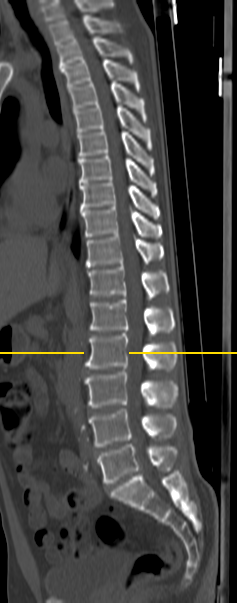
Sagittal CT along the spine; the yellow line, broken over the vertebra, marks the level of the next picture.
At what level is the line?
Level: L2.
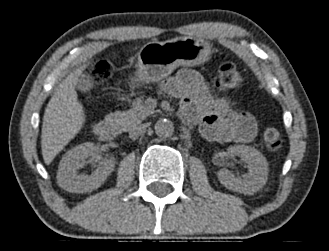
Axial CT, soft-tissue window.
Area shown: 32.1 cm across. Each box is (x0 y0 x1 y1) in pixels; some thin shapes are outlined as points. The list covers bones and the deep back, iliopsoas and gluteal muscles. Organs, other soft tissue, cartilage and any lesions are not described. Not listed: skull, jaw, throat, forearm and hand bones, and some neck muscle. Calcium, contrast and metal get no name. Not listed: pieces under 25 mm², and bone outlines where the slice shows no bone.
Labeled structures:
- L2 vertebra: (133 146 184 234)
- Left 10th rib: (283 111 291 126)
- Left 11th rib: (283 160 290 173)
- Right 9th rib: (44 85 50 89)
- Right 10th rib: (32 113 39 126)
- Right 11th rib: (37 163 46 176)
- Left deep back muscles: (164 202 242 232)
- Right deep back muscles: (74 202 153 230)
- Left psoas: (188 157 208 190)
- Right psoas: (118 154 134 187)